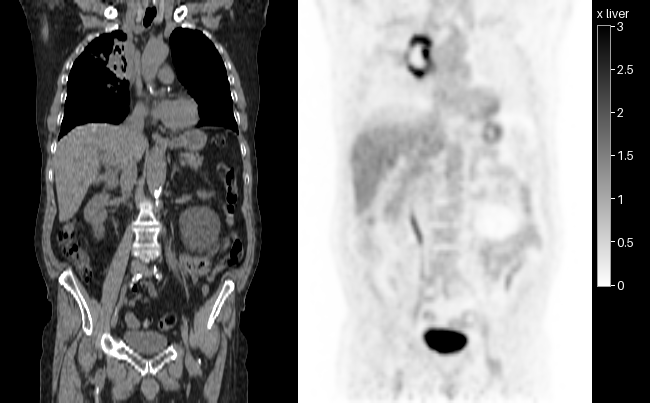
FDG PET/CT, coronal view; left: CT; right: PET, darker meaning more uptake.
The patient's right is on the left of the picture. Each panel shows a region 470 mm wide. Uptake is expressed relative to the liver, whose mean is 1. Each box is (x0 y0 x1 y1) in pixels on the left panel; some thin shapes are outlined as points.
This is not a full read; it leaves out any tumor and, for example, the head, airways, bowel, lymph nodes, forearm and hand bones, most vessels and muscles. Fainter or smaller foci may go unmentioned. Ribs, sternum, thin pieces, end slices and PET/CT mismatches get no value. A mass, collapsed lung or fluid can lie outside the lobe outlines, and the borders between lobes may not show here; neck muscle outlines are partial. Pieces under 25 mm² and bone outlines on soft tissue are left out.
The plane lies in the middle of the trunk.
Left adrenal gland: (170 166 178 180). Urinary bladder, (124 331 166 352), peak over 3 x liver, where the scale ends. Left kidney at (198 191 210 199). Right kidney, (83 194 108 230), mean uptake 0.9 times the liver's. The liver is at (53 125 146 221), here 1.1 times the whole liver's mean. Left lower lobe: (200 119 237 133). Right lower lobe (59 91 128 136): mean uptake 0.4 times the liver's. The right middle lobe is at (68 69 128 102), mean uptake 0.3 times the liver's. The left upper lobe is at (170 28 234 118), mean uptake 0.2 times the liver's. Right upper lobe, (72 31 117 74), mean uptake 0.5 times the liver's. Pancreas (179 153 202 171): mean uptake 0.4 times the liver's. The stomach is at (168 128 206 152), mean uptake 0.8 times the liver's. Left thyroid lobe: (155 0 163 24). Right thyroid lobe at (136 3 144 21). The myocardium is at outline 181,94 184,97 191,97 199,106 199,121 193,127 173,130 172,127 165,127 162,122 167,122 168,125 185,125 186,122 191,122 194,118 192,106 188,102 177,102 175,99 175,97 180,97. Left atrium at (153 100 170 118). Right atrium, (133 100 147 118), mean uptake 0.7 times the liver's. Left ventricle (164 100 193 124): mean uptake 0.8 times the liver's. The aorta is at (146 147 164 199) and (142 44 168 86), mean uptake 0.9 times the liver's. Left common iliac artery at (152 266 161 277). The left external iliac or femoral artery is at (183 316 187 330). Right iliac artery at (114 284 126 315) and (129 275 140 283). Left external iliac or femoral vein: (181 325 194 368). The left common iliac vein is at (141 269 150 277). Right iliac vein at (111 312 117 330). Right common iliac vein at (132 266 139 274). Inferior vena cava, (120 156 136 199) and (124 112 144 140) and (132 259 139 261), mean uptake 0.8 times the liver's. The portal and splenic vein is at (102 153 114 165) and (180 162 184 165). Pulmonary artery, (157 69 172 83), mean uptake 0.7 times the liver's. Right gluteus medius (58 300 68 330): mean uptake 0.3 times the liver's. Left gluteus minimus: (222 300 229 311). Right gluteus minimus, (67 291 79 330), mean uptake 0.3 times the liver's. The left iliopsoas is at (192 291 219 355), mean uptake 0.2 times the liver's. The left psoas is at (169 256 173 265). Right iliopsoas outline 125,234 128,255 123,277 110,312 108,330 96,340 91,312 86,300 83,299 80,293 79,284 89,297 93,297 97,303 101,302 103,287 110,266 and (78 350 95 371): mean uptake 0.3 times the liver's. Left pubic bone, (149 347 176 374), mean uptake 0.4 times the liver's. The left ilium is at outline 225,281 232,281 233,290 230,291 220,306 218,315 215,316 212,324 208,327 211,312 222,293, mean uptake 0.4 times the liver's. Right acetabulum and pubic bone, outline 103,334 109,334 116,344 125,344 132,353 136,353 144,362 147,362 146,374 141,374 126,358 117,358 116,355 108,355 107,352 104,352 101,343, mean uptake 0.5 times the liver's. Right ilium, outline 67,269 71,272 77,290 87,306 91,319 90,333 86,333 83,330 82,312 77,300 67,290 67,287 60,283 59,278, mean uptake 0.5 times the liver's. Left clavicle, (175 6 186 21), mean uptake 0.2 times the liver's. Right clavicle at (105 6 116 18). Vertebrae (parts of three levels) (134 203 157 224) and (133 228 158 246) and (135 250 156 261): mean uptake 0.7 times the liver's. Right ribs at (105 25 117 30) and (88 34 97 40) and (76 47 82 52) and (67 62 71 68) and (62 75 66 83) and (61 94 66 102) and (58 112 62 124) and (51 144 55 152) and (49 172 51 177). Left ribs: (182 25 193 27) and (203 31 210 36) and (216 44 222 52) and (225 62 229 68) and (228 78 233 83) and (232 94 236 102) and (234 112 239 124) and (241 144 245 155) and (245 175 248 183).
Increased uptake in the chest, right of the midline, next to the right upper lobe covers (110 34 136 77) (peak over 3 x liver, where the scale ends).